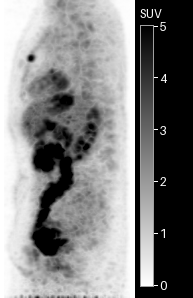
FDG PET of the trunk, maximum intensity projection, lateral view, front of the body on the left, shoulders to thighs, in inverted gray scale.
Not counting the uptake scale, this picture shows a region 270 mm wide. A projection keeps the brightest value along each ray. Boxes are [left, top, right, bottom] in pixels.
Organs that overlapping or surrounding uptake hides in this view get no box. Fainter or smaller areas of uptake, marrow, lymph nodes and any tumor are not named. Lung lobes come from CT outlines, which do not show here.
[{"structure": "heart", "location": "[26, 62, 74, 103]", "uptake": "peak SUV 4.5 in this picture"}, {"structure": "urinary bladder", "location": "[29, 219, 68, 258]", "uptake": "peak over SUV 5, where the scale ends"}, {"structure": "kidney region", "location": "[64, 99, 106, 171]", "uptake": "peak over SUV 5, where the scale ends"}]
A focus of increased uptake lies at the level of the chest, at [26, 53, 34, 61]; peak over SUV 5, where the scale ends.
Further areas of uptake project over the abdomen or pelvis at [35, 166, 73, 221], [32, 141, 67, 172] and [34, 122, 56, 138]; brightest of these: peak over SUV 5, where the scale ends.